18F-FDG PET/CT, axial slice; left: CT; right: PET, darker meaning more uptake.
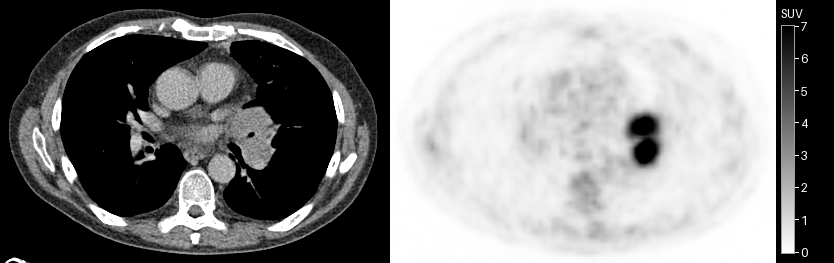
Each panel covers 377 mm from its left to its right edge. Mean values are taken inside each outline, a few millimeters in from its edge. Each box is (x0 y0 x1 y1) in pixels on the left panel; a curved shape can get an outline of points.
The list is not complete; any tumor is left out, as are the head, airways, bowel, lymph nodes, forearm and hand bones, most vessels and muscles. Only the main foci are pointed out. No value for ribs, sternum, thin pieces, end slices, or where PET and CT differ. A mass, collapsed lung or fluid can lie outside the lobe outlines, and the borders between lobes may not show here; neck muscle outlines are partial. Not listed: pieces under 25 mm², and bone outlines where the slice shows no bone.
Chest.
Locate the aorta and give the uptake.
At (155 69 197 109) and (208 155 236 183); SUVmean about 1.5.
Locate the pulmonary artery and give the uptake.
At (198 64 233 100) and (249 149 268 166); SUVmean about 1.4.
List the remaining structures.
Left atrium: (186 126 207 137)
Right deep back muscles: (141 226 190 245); SUVmean about 1.1
Right lower lobe: (63 132 187 216); SUVmean about 0.5
Left ribs: outline 273,31 277,32 283,40 296,47 302,53 302,56 284,46 265,41 264,37 258,35 258,32 270,33 and (334 92 342 122) and (326 153 339 177) and outline 306,206 310,206 310,209 302,219 290,228 268,228 280,223
Left lower lobe: (225 146 331 219); SUVmean about 0.5
Right ribs: (86 27 128 51) and (52 100 60 129) and (63 158 76 182) and (92 206 125 225)
Left scapula: (340 154 355 172)
Vertebrae (parts of two levels): (158 170 227 233) and (191 232 199 242); SUVmean about 2.1
Right upper lobe: (61 35 205 137); SUVmean about 0.3
Right middle lobe: (71 93 147 137); SUVmean about 0.5
Right scapula: (33 129 53 170)
Left upper lobe: (231 41 336 152); SUVmean about 0.6
Left deep back muscles: (201 229 254 246); SUVmean about 1.3
Sternum: (182 22 214 40)
Focal uptake in the chest, left of the midline, next to the left lower lobe and the left upper lobe, at (235 112 271 167): peak over SUV 7, where the scale ends.